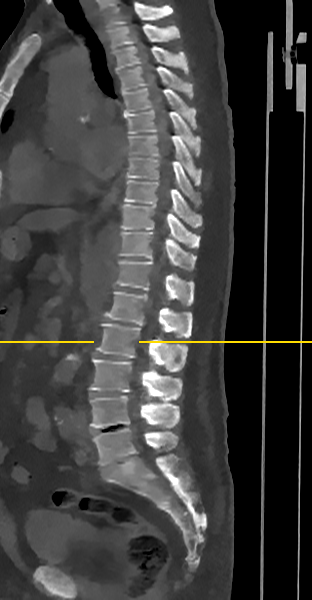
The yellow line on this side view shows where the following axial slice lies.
Level: L2.
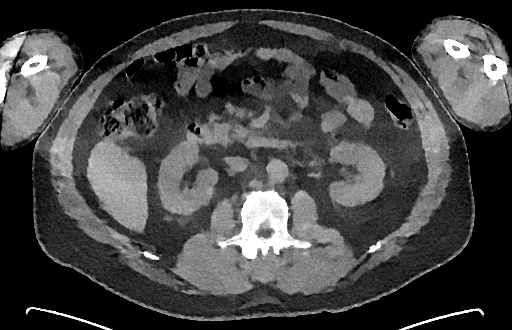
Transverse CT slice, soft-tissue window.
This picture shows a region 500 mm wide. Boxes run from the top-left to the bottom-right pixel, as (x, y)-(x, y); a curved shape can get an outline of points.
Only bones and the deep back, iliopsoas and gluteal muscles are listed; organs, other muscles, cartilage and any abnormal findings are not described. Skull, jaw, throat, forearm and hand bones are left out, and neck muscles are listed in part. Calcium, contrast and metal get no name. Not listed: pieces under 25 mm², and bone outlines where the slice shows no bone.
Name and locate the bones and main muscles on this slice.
| Structure | Location |
|---|---|
| part of L1 | (249, 247)-(256, 259) and (274, 246)-(279, 254) |
| L2 | (220, 192)-(310, 259) |
| left rib 12 | (369, 243)-(379, 251) |
| right rib 12 | (144, 252)-(159, 259) |
| left paraspinal muscles | (271, 243)-(350, 291) |
| right paraspinal muscles | (180, 249)-(259, 292) |
| left psoas muscle | (292, 192)-(314, 232) |
| right psoas muscle | (212, 199)-(234, 232) |